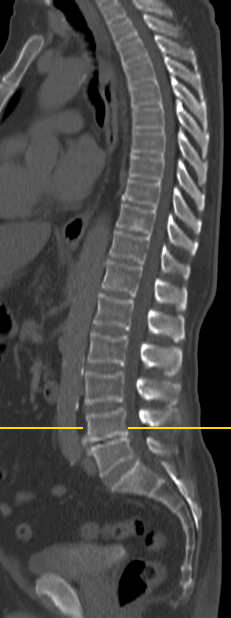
Sagittal CT along the spine; the yellow line, broken over the vertebra, marks the level of the next picture.
The line crosses the L4 vertebral body.
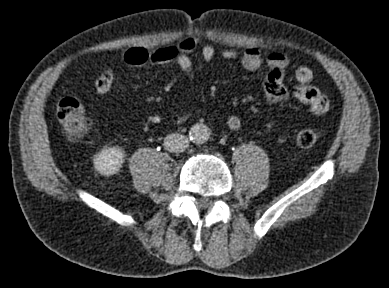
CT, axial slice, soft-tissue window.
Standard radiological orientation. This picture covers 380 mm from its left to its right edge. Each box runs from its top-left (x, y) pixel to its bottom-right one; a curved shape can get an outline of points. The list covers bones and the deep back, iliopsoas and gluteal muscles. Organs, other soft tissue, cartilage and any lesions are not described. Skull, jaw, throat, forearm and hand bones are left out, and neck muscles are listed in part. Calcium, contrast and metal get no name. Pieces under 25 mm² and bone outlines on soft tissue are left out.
Labeled structures:
- L4 vertebra: (180, 154) to (231, 195) and (180, 202) to (197, 223) and (206, 207) to (226, 224) and (194, 222) to (200, 249)
- Part of L5: (171, 198) to (191, 213) and (215, 202) to (230, 218)
- Left ilium: outline (329, 159) (333, 161) (331, 178) (284, 207) (265, 234) (258, 238) (254, 230) (258, 219) (286, 194) (310, 179)
- Right ilium: outline (77, 190) (85, 191) (130, 216) (134, 223) (126, 226) (107, 217) (81, 200)
- Left deep back muscles: (206, 222) to (253, 264)
- Right deep back muscles: (140, 214) to (191, 261)
- Left gluteus medius: (275, 188) to (328, 229)
- Left psoas: (234, 144) to (266, 195)
- Right psoas: (129, 148) to (170, 193)